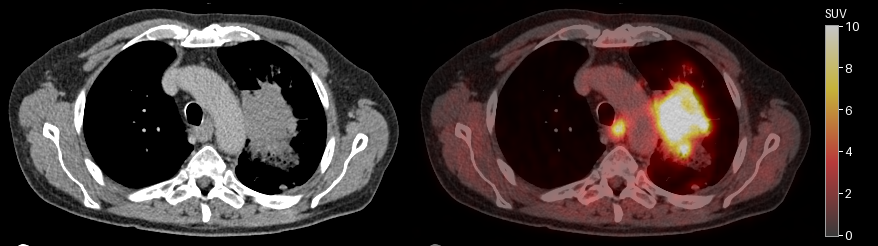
FDG PET/CT, transverse slice; CT on the left, PET fused with CT on the right.
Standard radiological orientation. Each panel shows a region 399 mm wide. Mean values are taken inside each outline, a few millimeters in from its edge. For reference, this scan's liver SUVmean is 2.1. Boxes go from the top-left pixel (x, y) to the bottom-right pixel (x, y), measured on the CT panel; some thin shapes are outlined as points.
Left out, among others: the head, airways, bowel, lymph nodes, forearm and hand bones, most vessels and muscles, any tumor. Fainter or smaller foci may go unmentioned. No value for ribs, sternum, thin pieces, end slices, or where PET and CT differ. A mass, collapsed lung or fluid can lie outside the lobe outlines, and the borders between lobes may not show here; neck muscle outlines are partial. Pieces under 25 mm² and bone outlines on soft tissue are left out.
Chest.
Outlined structures:
Left lower lobe: (243, 181) to (274, 194)
Left upper lobe: outline (252, 41) (263, 41) (277, 47) (305, 70) (316, 90) (325, 121) (322, 155) (310, 177) (289, 189) (296, 183) (286, 175) (280, 176) (276, 189) (283, 191) (270, 191) (241, 180) (237, 174) (237, 167) (244, 174) (239, 164) (243, 153) (242, 158) (255, 166) (277, 169) (282, 175) (294, 173) (301, 161) (306, 160) (302, 155) (305, 150) (297, 143) (303, 139) (304, 131) (310, 129) (306, 127) (308, 115) (302, 115) (293, 86) (277, 75) (281, 72) (279, 62) (269, 62) (265, 71) (256, 74) (249, 65) (247, 68) (254, 78) (249, 88) (240, 88) (221, 62) (218, 50); SUVmean 0.8, well below the liver
Right upper lobe: (84, 41) to (193, 186); SUVmean 0.4, well below the liver
Aorta: (183, 67) to (245, 152); SUVmean 1.6, below the liver
Left deep back muscles: (210, 201) to (248, 222); SUVmean 1.4
Right deep back muscles: (160, 200) to (200, 220); SUVmean 1.4
Left scapula: outline (358, 134) (366, 136) (366, 145) (350, 158) (341, 178) (312, 206) (313, 199) (326, 190) (341, 174)
Right scapula: outline (46, 123) (58, 129) (62, 162) (97, 204) (96, 207) (84, 203) (80, 186) (62, 167) (55, 143) (43, 133)
Sternum: (181, 26) to (223, 47)
Vertebrae (parts of two levels): (186, 147) to (225, 175) and (166, 178) to (200, 203) and (209, 179) to (243, 208) and (201, 204) to (209, 220); SUVmean 1.7
Right ribs: (121, 29) to (154, 49) and (75, 93) to (85, 132) and (86, 161) to (103, 185) and outline (183, 170) (186, 178) (164, 196) (132, 199) (135, 193) (172, 180)
Left ribs: (246, 30) to (259, 40) and (312, 73) to (328, 108) and (321, 139) to (333, 172) and outline (227, 171) (254, 192) (287, 198) (296, 196) (297, 200) (283, 208) (274, 208) (257, 202) (253, 195) (243, 197) (225, 183)
An area of increased uptake lies in the chest, left of the midline, next to the left upper lobe and the aorta, covering (237, 78) to (303, 164); peak above SUV 10, the top of the scale. There is a focus of increased uptake in the chest, near the midline, next to the aorta (peak SUV 9.6 in this picture), at (196, 115) to (215, 142).